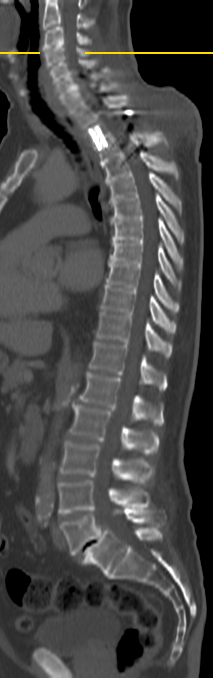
The yellow line on this side view shows where the following axial slice lies.
The slice is at C4.
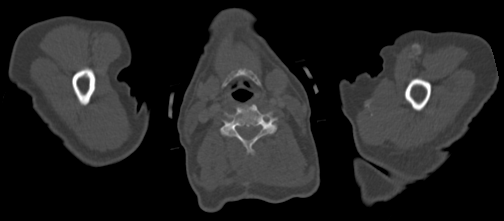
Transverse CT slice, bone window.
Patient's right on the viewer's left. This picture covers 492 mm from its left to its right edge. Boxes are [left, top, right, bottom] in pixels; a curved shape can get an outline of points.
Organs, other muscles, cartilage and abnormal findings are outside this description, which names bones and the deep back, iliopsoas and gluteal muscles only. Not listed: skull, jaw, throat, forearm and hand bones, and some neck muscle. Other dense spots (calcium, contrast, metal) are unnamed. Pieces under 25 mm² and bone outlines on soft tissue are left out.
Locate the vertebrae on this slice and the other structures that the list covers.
C4 vertebra: [221, 105, 277, 153]. The left humerus is at [405, 78, 430, 111]. The right humerus is at [72, 67, 95, 105].